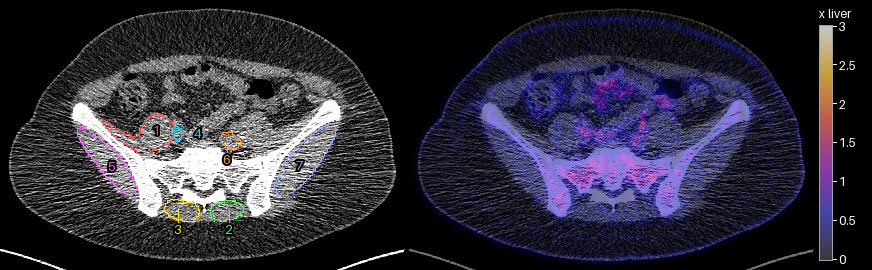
PET/CT with FDG, axial view; left: CT; right: fused PET/CT.
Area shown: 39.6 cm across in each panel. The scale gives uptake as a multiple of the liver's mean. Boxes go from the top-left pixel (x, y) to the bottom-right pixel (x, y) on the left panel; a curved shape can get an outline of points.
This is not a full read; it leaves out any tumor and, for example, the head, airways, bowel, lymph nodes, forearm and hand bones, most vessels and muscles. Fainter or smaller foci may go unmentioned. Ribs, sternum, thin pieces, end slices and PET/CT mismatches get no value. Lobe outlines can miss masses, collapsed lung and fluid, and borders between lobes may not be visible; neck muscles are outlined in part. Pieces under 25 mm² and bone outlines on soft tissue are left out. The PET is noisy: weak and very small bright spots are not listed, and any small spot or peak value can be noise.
Pelvic level.
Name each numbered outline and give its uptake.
1: right iliopsoas, mean uptake 0.3 times the liver's
2: left deep back muscles, mean uptake 0.3 times the liver's
3: right deep back muscles, mean uptake 0.3 times the liver's
4: right iliac vein
5: right gluteus medius, mean uptake 0.3 times the liver's
6: left iliac vein
7: left gluteus medius, mean uptake 0.3 times the liver's
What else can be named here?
Right iliac artery: (173, 117) to (181, 125)
Left iliopsoas: (233, 106) to (318, 150); mean uptake 0.3 times the liver's
Left ilium: outline (328, 100) (337, 104) (340, 117) (319, 127) (283, 157) (269, 186) (270, 205) (261, 213) (252, 214) (247, 196) (251, 183) (262, 172) (262, 159) (291, 141); mean uptake 0.7 times the liver's
Right ilium: outline (78, 103) (87, 106) (113, 137) (141, 157) (144, 169) (161, 198) (155, 215) (149, 215) (139, 207) (139, 189) (133, 174) (145, 193) (148, 186) (138, 161) (131, 156) (126, 160) (91, 128) (76, 122) (73, 109); mean uptake 0.7 times the liver's
Sacrum: (145, 148) to (261, 204); mean uptake 0.9 times the liver's